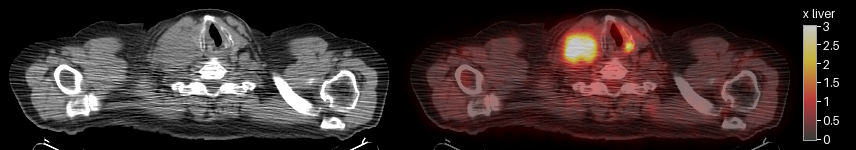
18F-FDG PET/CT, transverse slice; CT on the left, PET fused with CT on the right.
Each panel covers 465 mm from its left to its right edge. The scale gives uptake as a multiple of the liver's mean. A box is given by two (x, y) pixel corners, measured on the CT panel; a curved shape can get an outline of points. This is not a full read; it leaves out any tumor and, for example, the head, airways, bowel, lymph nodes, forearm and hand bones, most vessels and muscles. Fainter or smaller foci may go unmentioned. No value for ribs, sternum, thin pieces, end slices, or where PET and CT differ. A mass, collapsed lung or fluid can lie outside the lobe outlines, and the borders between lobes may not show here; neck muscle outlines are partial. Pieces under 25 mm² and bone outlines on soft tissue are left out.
The slice passes through the thoracic inlet.
| Structure | Location | Uptake |
|---|---|---|
| left thyroid lobe | (232, 45)-(237, 52) | - |
| left deep back muscles | (217, 95)-(238, 115) | mean uptake 0.3 times the liver's |
| right deep back muscles | (185, 96)-(205, 114) | mean uptake 0.4 times the liver's |
| left clavicle | outline (277, 79) (285, 83) (293, 93) (318, 107) (318, 112) (313, 115) (292, 106) (281, 93) | - |
| right clavicle | (89, 96)-(97, 108) | - |
| left humerus | (321, 70)-(358, 111) | mean uptake 0.2 times the liver's |
| right humerus | (54, 64)-(81, 95) | mean uptake 0.4 times the liver's |
| left scapula | (322, 116)-(343, 127) | - |
| right scapula | (67, 93)-(89, 115) | - |
| vertebrae (parts of two levels) | (199, 60)-(226, 78) and (180, 83)-(204, 95) and (222, 83)-(245, 94) and (200, 89)-(210, 94) | mean uptake 0.8 times the liver's |
| right rib | (171, 81)-(183, 89) | - |
| left rib | (242, 80)-(255, 89) | - |
Focal uptake in the lower neck, right of the midline, at (162, 33)-(196, 64): peak over 3 x liver, where the scale ends. A focus of increased uptake lies in the lower neck, left of the midline, at (223, 39)-(232, 52); peak uptake 2.6 times the liver's mean.